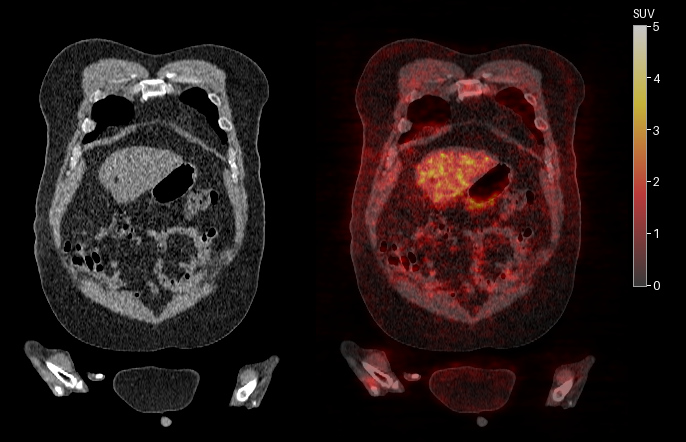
18F-FDG PET/CT, coronal reformat; left: CT; right: fused PET/CT.
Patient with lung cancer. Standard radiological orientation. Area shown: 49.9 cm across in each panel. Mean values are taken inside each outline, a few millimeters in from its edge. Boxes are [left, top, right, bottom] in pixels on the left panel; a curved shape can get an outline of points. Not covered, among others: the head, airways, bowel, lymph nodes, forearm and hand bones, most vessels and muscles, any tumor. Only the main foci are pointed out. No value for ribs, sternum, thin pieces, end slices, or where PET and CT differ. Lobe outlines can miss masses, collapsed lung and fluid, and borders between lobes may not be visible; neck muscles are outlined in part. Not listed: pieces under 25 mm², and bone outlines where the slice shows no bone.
The plane lies in the front part of the trunk.
The liver is at [97, 146, 182, 201], mean SUV 2.1. Middle lobe of the right lung, [82, 97, 132, 143], mean SUV 0.4, well below the liver. The upper lobe of the left lung is at outline 192,88 203,90 210,102 215,105 217,109 217,124 226,137 224,143 214,130 214,127 209,123 205,114 191,104 181,100 180,96 183,92, mean SUV 0.6, well below the liver. Upper lobe of the right lung: [102, 96, 114, 100]. Stomach with its contents [150, 163, 196, 203]: mean SUV 0.6, well below the liver. Sternum at [140, 79, 165, 98]. Right rib: [82, 122, 86, 130]. Left ribs: [209, 94, 219, 106] and [219, 118, 231, 128].